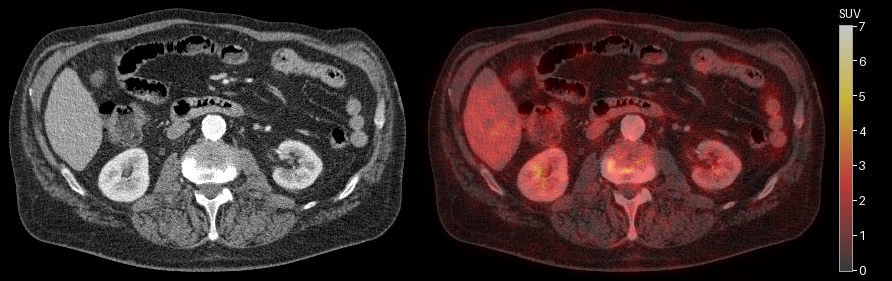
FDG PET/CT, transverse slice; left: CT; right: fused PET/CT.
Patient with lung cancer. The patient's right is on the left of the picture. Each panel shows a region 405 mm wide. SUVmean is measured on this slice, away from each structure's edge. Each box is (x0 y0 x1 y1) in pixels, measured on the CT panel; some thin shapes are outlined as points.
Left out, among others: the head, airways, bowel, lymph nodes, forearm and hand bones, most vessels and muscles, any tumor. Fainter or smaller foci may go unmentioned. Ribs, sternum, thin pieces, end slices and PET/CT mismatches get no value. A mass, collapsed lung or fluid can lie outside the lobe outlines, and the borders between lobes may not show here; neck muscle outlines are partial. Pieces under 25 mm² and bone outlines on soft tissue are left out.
Abdominal level.
Left kidney, (272 140 322 189), SUVmean 1.8, similar to the liver. Right kidney, (98 147 148 202), SUVmean 2.5, above the liver. Liver, (45 68 102 170), SUVmean 2.1. Aorta, (202 115 225 139), SUVmean 1.8, similar to the liver. Inferior vena cava (166 121 188 139): SUVmean 2.0, similar to the liver. Left deep back muscles, (220 202 289 245), SUVmean 0.8. Right deep back muscles, (137 207 206 245), SUVmean 0.7. Left psoas (240 150 268 191): SUVmean 0.6. Right psoas, (155 157 179 196), SUVmean 0.9. The vertebrae (parts of two levels) are at (182 158 236 183) and (223 189 230 197) and outline 195,194 202,195 208,200 213,200 219,195 227,198 219,204 214,214 216,231 214,239 209,237 211,230 209,212 197,200. The right rib is at (63 169 84 194). Left ribs: (339 178 356 199) and (303 203 315 208).